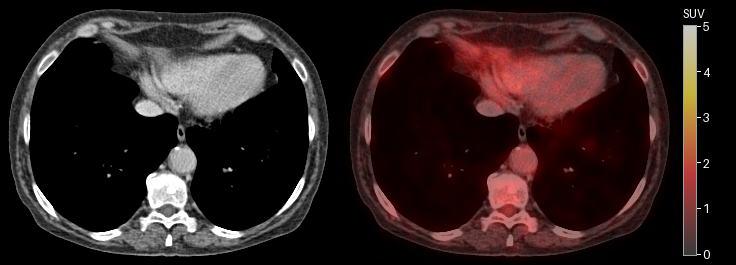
18F-FDG PET/CT, axial view; left: CT; right: fused PET/CT.
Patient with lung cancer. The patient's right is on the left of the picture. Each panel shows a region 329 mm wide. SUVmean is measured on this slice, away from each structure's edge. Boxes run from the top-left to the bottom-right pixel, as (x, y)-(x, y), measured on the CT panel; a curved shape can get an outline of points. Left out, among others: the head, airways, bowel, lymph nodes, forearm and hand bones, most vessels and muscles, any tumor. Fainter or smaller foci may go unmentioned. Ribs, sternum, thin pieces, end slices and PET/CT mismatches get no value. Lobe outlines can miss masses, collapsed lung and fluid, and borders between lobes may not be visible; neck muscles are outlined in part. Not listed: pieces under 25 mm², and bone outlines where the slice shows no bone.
Chest.
| Structure | Location | Uptake |
|---|---|---|
| left lower lobe | (186, 80)-(307, 228) | SUVmean 0.3 |
| right lower lobe | (31, 68)-(176, 230) | SUVmean 0.3 |
| right middle lobe | (46, 39)-(111, 71) | SUVmean 0.2 |
| left upper lobe | (272, 51)-(299, 84) | - |
| myocardium | (191, 54)-(268, 119) | SUVmean 1.1 |
| right atrium | (143, 77)-(162, 98) | - |
| left ventricle | (218, 60)-(262, 98) | SUVmean 0.9 |
| right ventricle | (158, 52)-(236, 95) | SUVmean 1.3 |
| aorta | (169, 146)-(196, 172) | SUVmean 1.2 |
| inferior vena cava | (135, 100)-(162, 116) | SUVmean 0.8 |
| left deep back muscles | (174, 228)-(216, 245) | SUVmean 0.7 |
| right deep back muscles | (125, 226)-(164, 245) | SUVmean 0.6 |
| vertebrae (parts of two levels) | (140, 174)-(195, 232) and (166, 234)-(171, 246) | SUVmean 1.5 |
| right ribs | (37, 52)-(56, 75) and (25, 116)-(30, 144) and (34, 185)-(57, 218) and (92, 229)-(121, 239) | - |
| left ribs | (292, 60)-(307, 82) and (308, 117)-(313, 141) and (277, 179)-(304, 215) and (211, 225)-(239, 236) | - |